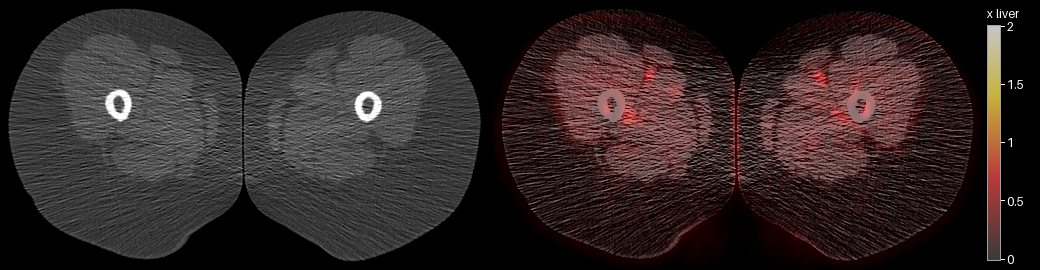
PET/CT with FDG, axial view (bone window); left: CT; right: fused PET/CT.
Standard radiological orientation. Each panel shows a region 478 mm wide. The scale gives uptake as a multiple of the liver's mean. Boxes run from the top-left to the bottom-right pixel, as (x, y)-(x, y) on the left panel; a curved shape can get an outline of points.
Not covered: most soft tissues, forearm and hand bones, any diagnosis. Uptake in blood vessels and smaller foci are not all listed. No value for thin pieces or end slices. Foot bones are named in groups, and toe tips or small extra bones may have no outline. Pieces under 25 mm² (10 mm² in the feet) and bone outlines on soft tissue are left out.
The slice passes through the thighs.
| Structure | Location | Uptake |
|---|---|---|
| left femur | (353, 90)-(382, 122) | mean uptake 0.3 times the liver's |
| right femur | (104, 88)-(132, 121) | mean uptake 0.3 times the liver's |